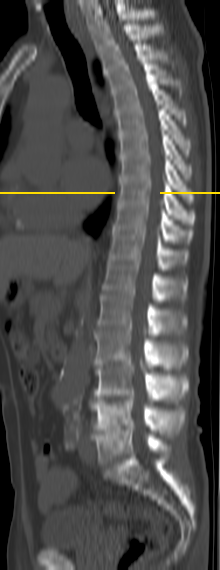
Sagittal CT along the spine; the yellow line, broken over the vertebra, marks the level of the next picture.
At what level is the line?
The line runs through the body of T9.
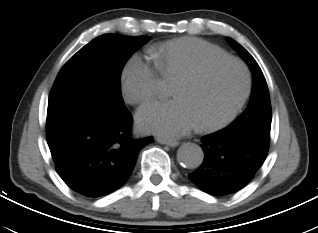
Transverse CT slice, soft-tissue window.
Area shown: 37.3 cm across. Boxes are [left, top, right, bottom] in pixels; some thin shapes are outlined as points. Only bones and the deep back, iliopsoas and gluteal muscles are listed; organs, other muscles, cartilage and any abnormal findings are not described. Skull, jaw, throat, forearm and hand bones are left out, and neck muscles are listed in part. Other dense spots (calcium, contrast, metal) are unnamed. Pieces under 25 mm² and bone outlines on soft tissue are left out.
Anatomy:
- Part of T8: [153, 196, 158, 208]
- T9 vertebra: [129, 148, 182, 197]
- Left 5th rib: outline 248,47 252,48 260,58 269,75 272,89 269,88 260,66 248,51
- Left 6th rib: [270, 115, 278, 142]
- Left 7th rib: [262, 155, 275, 176]
- Left 8th rib: outline 251,184 254,188 248,195 237,202 226,205 232,200 235,194
- Left 9th rib: [183, 186, 212, 201]
- Right 5th rib: [60, 35, 84, 63]
- Right 6th rib: [39, 95, 46, 125]
- Right 7th rib: [39, 140, 50, 163]
- Right 8th rib: [51, 174, 71, 198]
- Right 9th rib: outline 127,187 129,188 127,194 105,205 100,206 96,204 98,201 118,190
- Sternum: [151, 23, 177, 31]
- Left deep back muscles: [160, 194, 202, 214]
- Right deep back muscles: [117, 194, 150, 213]